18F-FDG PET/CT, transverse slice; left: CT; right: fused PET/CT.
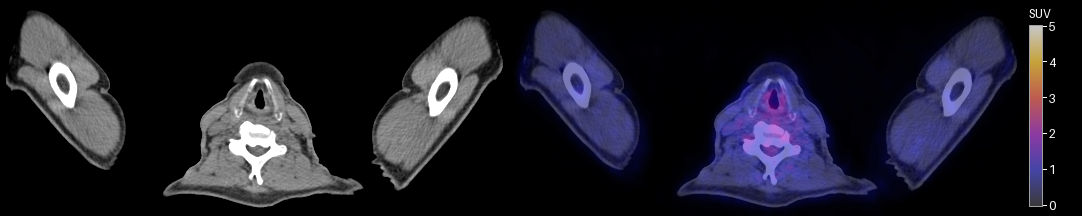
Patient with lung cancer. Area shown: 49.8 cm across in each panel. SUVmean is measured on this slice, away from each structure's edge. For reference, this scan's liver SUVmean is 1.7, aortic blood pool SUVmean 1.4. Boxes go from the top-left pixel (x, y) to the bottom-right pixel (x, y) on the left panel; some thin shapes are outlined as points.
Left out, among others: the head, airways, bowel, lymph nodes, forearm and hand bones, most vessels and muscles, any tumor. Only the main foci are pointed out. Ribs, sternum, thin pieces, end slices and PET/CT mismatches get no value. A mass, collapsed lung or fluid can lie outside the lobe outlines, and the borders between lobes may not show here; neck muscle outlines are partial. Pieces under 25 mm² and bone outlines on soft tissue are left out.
The slice passes through the middle of the neck.
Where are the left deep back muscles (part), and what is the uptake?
At (264, 165) to (283, 183); SUVmean about 0.9.
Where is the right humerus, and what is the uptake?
At (50, 63) to (76, 108); SUVmean about 0.8.
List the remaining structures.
Left humerus: (428, 68) to (456, 116); SUVmean about 0.7
Cervical vertebrae (parts of two levels): (244, 122) to (268, 133) and outline (243, 124) (249, 138) (267, 139) (273, 131) (274, 143) (287, 148) (260, 165) (262, 183) (258, 183) (254, 173) (249, 177) (251, 162) (229, 149) (231, 139) (240, 140)
Right deep back muscles (part): (221, 164) to (243, 180); SUVmean about 0.8